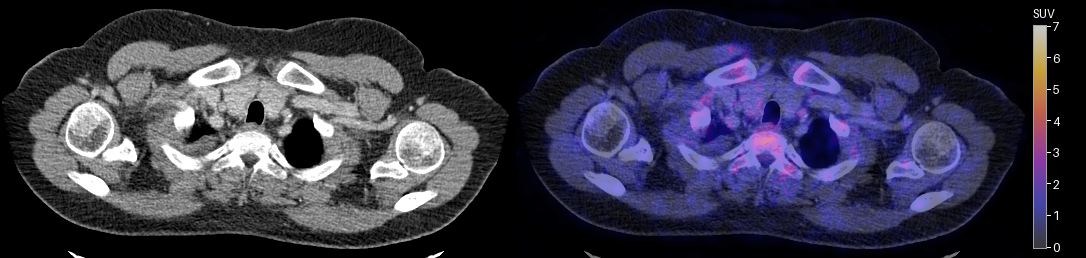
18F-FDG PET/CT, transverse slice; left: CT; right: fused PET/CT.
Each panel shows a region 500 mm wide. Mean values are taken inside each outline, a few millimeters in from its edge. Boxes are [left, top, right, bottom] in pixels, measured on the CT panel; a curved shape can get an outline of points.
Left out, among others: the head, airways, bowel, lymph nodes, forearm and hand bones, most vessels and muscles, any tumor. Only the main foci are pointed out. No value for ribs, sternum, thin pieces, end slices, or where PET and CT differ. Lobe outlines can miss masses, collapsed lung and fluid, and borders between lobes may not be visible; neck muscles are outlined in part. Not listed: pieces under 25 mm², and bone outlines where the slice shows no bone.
The slice passes through the thoracic inlet.
| Structure | Location | Uptake |
|---|---|---|
| left upper lobe | [286, 122, 320, 167] | SUVmean 0.7 |
| right upper lobe | [192, 126, 207, 138] | - |
| left thyroid lobe | [257, 81, 285, 117] | SUVmean 1.2 |
| right thyroid lobe | [225, 80, 256, 116] | SUVmean 1.6 |
| left deep back muscles | [252, 173, 283, 201] | SUVmean 1.4 |
| right deep back muscles | [209, 168, 240, 196] | SUVmean 1.1 |
| left clavicle | [277, 63, 324, 93] | SUVmean 1.6 |
| right clavicle | [188, 60, 239, 88] | SUVmean 1.9 |
| left humerus | [395, 122, 444, 174] | SUVmean 0.6 |
| right humerus | [66, 103, 113, 157] | SUVmean 0.7 |
| left scapula | [371, 159, 409, 178] and [395, 191, 435, 211] | SUVmean 1.2 |
| right scapula | [99, 138, 135, 161] and [69, 172, 108, 195] | SUVmean 1.2 |
| vertebrae (parts of two levels) | [232, 132, 271, 150] and [212, 148, 241, 170] and [255, 153, 286, 178] | SUVmean 2.2 |
| right ribs | [175, 110, 193, 130] and outline 229,141 230,142 230,148 224,154 222,154 218,157 209,160 204,159 203,161 203,160 201,159 199,163 199,167 198,167 197,169 195,169 194,167 193,169 188,169 187,167 181,167 178,166 176,162 172,161 172,160 169,158 169,156 167,155 166,151 164,150 163,147 164,145 166,145 168,146 169,148 171,148 172,150 177,151 178,153 182,154 183,156 190,157 191,159 197,159 200,160 203,159 204,157 208,156 209,154 211,154 216,150 221,148 | - |
| left ribs | [314, 116, 333, 136] and [270, 145, 293, 169] and [294, 160, 339, 179] | - |